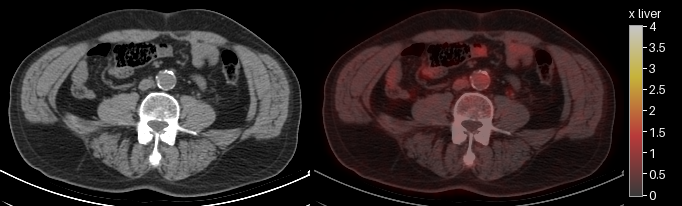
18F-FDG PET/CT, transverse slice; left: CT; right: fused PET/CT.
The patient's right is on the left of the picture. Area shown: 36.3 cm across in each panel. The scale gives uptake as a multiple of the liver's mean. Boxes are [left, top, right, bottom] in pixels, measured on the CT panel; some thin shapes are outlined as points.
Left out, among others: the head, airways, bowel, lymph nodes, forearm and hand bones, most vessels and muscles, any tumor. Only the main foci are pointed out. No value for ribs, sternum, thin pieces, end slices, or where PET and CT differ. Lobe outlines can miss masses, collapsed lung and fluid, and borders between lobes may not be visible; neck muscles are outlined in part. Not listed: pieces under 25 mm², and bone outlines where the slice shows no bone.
Abdominal level.
[{"structure": "aorta", "location": "[156, 70, 176, 89]", "uptake": "mean uptake 0.8 times the liver's"}, {"structure": "inferior vena cava", "location": "[138, 78, 153, 90]"}, {"structure": "left deep back muscles", "location": "[162, 140, 214, 178]", "uptake": "mean uptake 0.2 times the liver's"}, {"structure": "right deep back muscles", "location": "[94, 136, 148, 175]", "uptake": "mean uptake 0.2 times the liver's"}, {"structure": "left psoas", "location": "[181, 97, 212, 129]", "uptake": "mean uptake 0.3 times the liver's"}, {"structure": "right psoas", "location": "[99, 94, 136, 123]", "uptake": "mean uptake 0.3 times the liver's"}, {"structure": "vertebrae (parts of two levels)", "location": "[137, 93, 195, 144] and [143, 132, 151, 142] and [160, 133, 169, 142] and [152, 134, 158, 157] and [151, 154, 159, 164]", "uptake": "mean uptake 0.5 times the liver's"}]